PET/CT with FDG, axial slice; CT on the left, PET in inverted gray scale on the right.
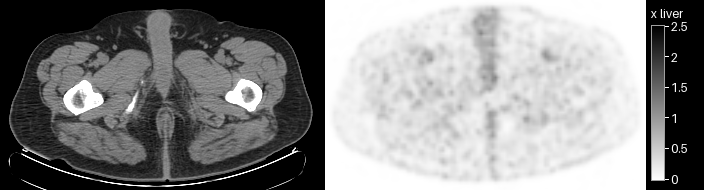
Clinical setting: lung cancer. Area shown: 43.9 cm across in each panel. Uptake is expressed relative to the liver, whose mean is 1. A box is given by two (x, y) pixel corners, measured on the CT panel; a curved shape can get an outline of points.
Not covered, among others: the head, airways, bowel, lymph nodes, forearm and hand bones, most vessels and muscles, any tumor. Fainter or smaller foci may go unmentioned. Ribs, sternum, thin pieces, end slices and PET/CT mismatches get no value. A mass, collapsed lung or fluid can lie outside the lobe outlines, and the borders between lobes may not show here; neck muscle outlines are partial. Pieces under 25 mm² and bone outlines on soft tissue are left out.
Level of the upper thighs, below the pelvic bones.
| Structure | Location | Uptake |
|---|---|---|
| left gluteus maximus | (191, 118)-(272, 161) | about 0.2 x liver |
| right gluteus maximus | (56, 122)-(143, 162) | about 0.3 x liver |
| right ischiopubic ramus and ischium | (127, 99)-(134, 111) | - |
| left femur | (226, 79)-(262, 111) | about 0.3 x liver |
| right femur | (63, 80)-(102, 114) | about 0.4 x liver |